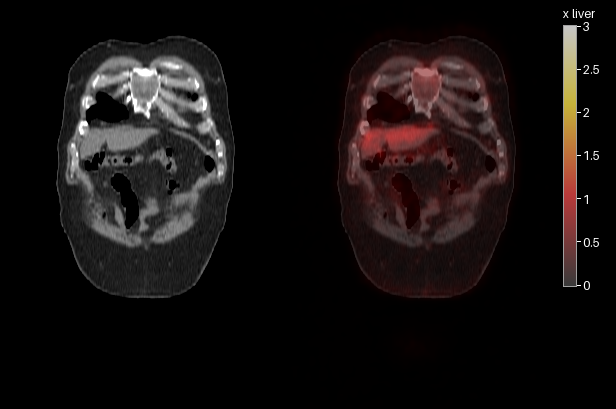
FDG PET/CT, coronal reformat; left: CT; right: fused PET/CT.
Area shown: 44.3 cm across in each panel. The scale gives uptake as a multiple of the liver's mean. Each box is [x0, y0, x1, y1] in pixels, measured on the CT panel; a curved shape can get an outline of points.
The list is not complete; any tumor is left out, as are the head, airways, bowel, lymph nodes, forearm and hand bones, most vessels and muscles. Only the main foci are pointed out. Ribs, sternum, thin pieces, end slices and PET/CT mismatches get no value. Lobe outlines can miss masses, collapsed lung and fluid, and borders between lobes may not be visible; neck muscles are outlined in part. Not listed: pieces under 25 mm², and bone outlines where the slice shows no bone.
The plane lies in the front part of the trunk.
The liver is at [81, 128, 157, 158], here 0.7 times the whole liver's mean. Right middle lobe: [87, 94, 127, 121]. Sternum at [128, 69, 160, 115]. Left ribs at [196, 81, 198, 86] and [201, 100, 206, 108].